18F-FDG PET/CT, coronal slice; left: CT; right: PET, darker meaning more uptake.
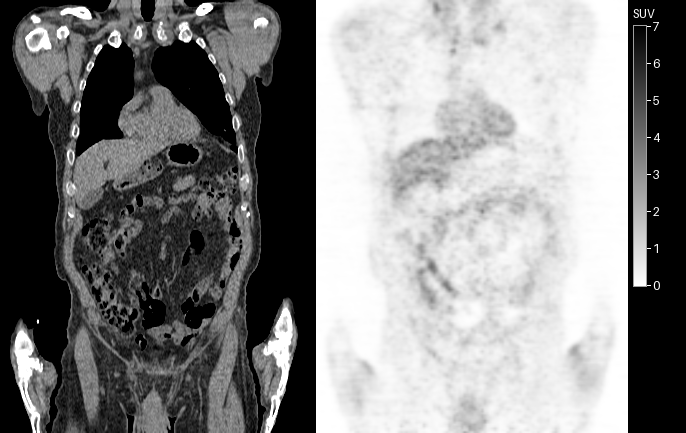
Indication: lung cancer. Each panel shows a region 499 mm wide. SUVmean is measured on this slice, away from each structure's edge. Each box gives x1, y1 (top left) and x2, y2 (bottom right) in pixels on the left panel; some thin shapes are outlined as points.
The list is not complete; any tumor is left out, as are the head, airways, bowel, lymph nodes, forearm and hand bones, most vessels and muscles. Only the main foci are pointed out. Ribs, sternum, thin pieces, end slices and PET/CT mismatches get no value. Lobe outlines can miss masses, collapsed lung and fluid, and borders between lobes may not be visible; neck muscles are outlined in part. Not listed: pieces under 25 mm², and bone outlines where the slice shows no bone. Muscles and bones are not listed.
The plane lies in the front part of the trunk.
Gallbladder x1=79 y1=187 x2=102 y2=209: mean SUV 1.4. Liver, x1=73 y1=139 x2=167 y2=203, mean SUV 2.2. Lower lobe of the left lung: x1=232 y1=142 x2=235 y2=149. Lower lobe of the right lung: x1=77 y1=135 x2=99 y2=153. The middle lobe of the right lung is at x1=80 y1=99 x2=126 y2=138, mean SUV 0.4. Upper lobe of the left lung, x1=152 y1=43 x2=234 y2=143, mean SUV 0.3. The upper lobe of the right lung is at x1=82 y1=45 x2=133 y2=100, mean SUV 0.3. The stomach with its contents is at x1=112 y1=156 x2=162 y2=190 and x1=166 y1=142 x2=201 y2=166, mean SUV 1.0. Left lobe of the thyroid x1=154 y1=0 x2=164 y2=20: mean SUV 1.6. The right lobe of the thyroid is at x1=132 y1=0 x2=140 y2=18, mean SUV 1.5. Heart muscle x1=165 y1=107 x2=201 y2=138: mean SUV 2.1. Right atrium x1=118 y1=97 x2=137 y2=132: mean SUV 1.5. Left ventricle, x1=174 y1=112 x2=196 y2=134, mean SUV 1.9. The right ventricle is at x1=132 y1=96 x2=176 y2=140, mean SUV 1.6. Pulmonary artery, x1=150 y1=86 x2=170 y2=95, mean SUV 1.1.